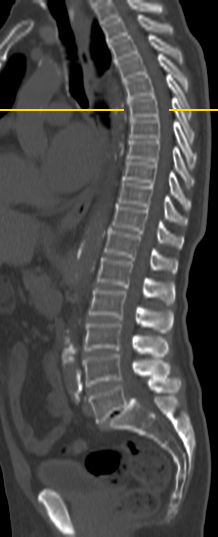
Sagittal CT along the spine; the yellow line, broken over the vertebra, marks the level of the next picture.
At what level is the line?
The line crosses the T6 vertebral body.
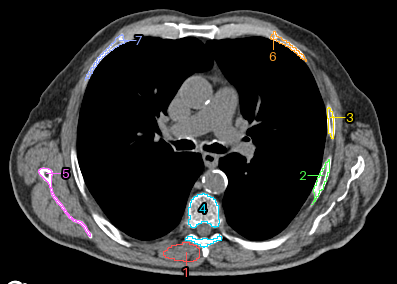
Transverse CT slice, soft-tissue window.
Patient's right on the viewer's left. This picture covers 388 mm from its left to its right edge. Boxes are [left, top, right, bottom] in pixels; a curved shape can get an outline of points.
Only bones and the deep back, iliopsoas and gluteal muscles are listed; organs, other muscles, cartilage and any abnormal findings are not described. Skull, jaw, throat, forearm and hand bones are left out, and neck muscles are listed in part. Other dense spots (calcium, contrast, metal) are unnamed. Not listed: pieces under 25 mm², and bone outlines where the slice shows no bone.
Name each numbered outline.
1: right deep back muscles
2: left 6th rib
3: left 5th rib
4: T6 vertebra
5: right scapula
6: left 4th rib
7: right 4th rib
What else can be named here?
Part of T5: [202, 248, 207, 255]
Left 7th rib: [227, 235, 284, 249]
Right 5th rib: [71, 151, 84, 195]
Right 6th rib: outline 94,214 112,225 118,231 122,240 127,242 129,246 119,243 110,237 99,226
Sternum: [177, 23, 217, 37]
Left scapula: [337, 157, 364, 201] and [311, 201, 334, 232]
Left deep back muscles: [211, 242, 244, 261]